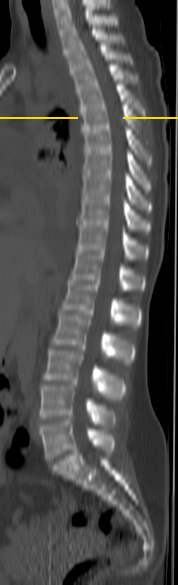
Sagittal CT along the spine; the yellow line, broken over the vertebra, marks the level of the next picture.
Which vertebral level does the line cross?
The slice is at T6.
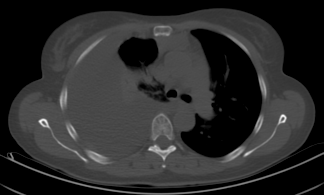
CT, axial slice, bone window.
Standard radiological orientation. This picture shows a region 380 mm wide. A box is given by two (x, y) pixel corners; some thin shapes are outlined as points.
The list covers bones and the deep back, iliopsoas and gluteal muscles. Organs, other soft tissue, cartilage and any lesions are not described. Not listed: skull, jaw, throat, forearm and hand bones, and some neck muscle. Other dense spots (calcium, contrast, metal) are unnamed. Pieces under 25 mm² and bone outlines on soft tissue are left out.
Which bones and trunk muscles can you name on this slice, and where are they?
Labeled structures:
T6: (151, 113)-(172, 139) and (148, 146)-(175, 159)
Left rib 3: (226, 35)-(249, 54)
Left rib 4: (259, 76)-(265, 98)
Left rib 5: (254, 115)-(262, 133)
Left rib 6: (221, 147)-(243, 162)
Right rib 3: (76, 38)-(101, 64)
Right rib 4: (60, 88)-(66, 109)
Right rib 5: (66, 124)-(77, 140)
Right rib 6: (86, 151)-(110, 164)
Sternum: (153, 25)-(172, 36)
Left scapula: (243, 114)-(286, 156)
Right scapula: outline (42, 118) (46, 119) (54, 136) (61, 143) (77, 151) (86, 158) (88, 162) (84, 161) (73, 151) (62, 146) (54, 138) (51, 131) (40, 124) (39, 120)
Left paraspinal muscles: (168, 152)-(193, 169)
Right paraspinal muscles: (134, 153)-(160, 169)